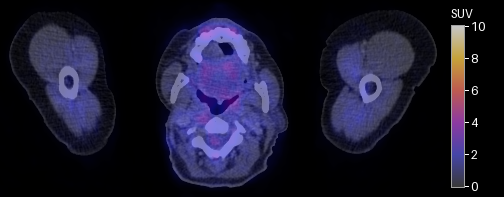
PET/CT with FDG, axial view; fused image.
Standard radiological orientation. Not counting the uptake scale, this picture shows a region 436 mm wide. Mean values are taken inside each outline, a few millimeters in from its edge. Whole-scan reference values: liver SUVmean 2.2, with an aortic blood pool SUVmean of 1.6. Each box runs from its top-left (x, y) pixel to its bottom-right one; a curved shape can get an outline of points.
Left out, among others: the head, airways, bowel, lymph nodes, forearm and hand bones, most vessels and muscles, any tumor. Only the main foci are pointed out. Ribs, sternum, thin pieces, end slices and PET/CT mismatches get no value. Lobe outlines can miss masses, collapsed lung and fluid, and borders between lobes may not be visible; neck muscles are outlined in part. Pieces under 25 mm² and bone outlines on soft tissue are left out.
Level of the upper cervical spine.
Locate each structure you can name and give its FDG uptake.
Left humerus (360, 73) to (381, 102): SUVmean about 1.2. Right humerus, (59, 65) to (78, 98), SUVmean about 1.1. Cervical vertebra: (206, 118) to (227, 132) and outline (236, 121) (244, 128) (244, 132) (238, 133) (241, 141) (231, 147) (224, 157) (211, 158) (201, 147) (194, 146) (197, 138) (201, 138) (209, 148) (219, 150) (236, 132) and (188, 128) to (195, 132).
A focus of increased uptake lies at the level of the upper neck, left of the midline, in front of the spine, at (227, 97) to (236, 105); peak SUV 3.5 in this picture. There is a focus of increased uptake at the level of the upper neck, over 4 cm in front of the spine (peak SUV 3.3 in this picture), at (202, 29) to (210, 36). A focus of increased uptake lies at the level of the upper neck, over 4 cm in front of the spine, near the midline, at (224, 63) to (230, 70); peak SUV 3.3 in this picture.